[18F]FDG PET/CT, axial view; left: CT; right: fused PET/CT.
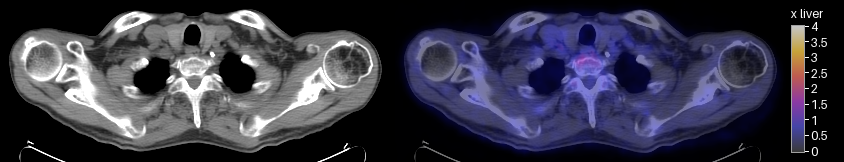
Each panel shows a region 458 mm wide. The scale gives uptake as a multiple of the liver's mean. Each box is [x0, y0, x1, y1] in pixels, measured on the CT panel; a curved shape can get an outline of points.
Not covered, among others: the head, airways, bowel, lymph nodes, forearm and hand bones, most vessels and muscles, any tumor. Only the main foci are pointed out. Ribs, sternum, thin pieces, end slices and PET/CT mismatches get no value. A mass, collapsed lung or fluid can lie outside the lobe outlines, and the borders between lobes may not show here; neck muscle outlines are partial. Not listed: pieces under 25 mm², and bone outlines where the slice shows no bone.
Level of the thoracic inlet.
[{"structure": "left upper lobe", "location": "[220, 56, 253, 92]"}, {"structure": "right upper lobe", "location": "[136, 59, 167, 90]"}, {"structure": "left thyroid lobe", "location": "[199, 25, 213, 50]"}, {"structure": "right thyroid lobe", "location": "[169, 25, 185, 48]"}, {"structure": "left deep back muscles", "location": "[202, 94, 224, 122]", "uptake": "mean uptake 0.4 times the liver's"}, {"structure": "right deep back muscles", "location": "[164, 95, 190, 124]", "uptake": "mean uptake 0.4 times the liver's"}, {"structure": "left clavicle", "location": "[231, 11, 263, 28]", "uptake": "mean uptake 0.2 times the liver's"}, {"structure": "right clavicle", "location": "[115, 12, 150, 30]", "uptake": "mean uptake 0.3 times the liver's"}, {"structure": "left humerus", "location": "[322, 40, 372, 87]", "uptake": "mean uptake 0.1 times the liver's"}, {"structure": "right humerus", "location": "[20, 37, 63, 81]", "uptake": "mean uptake 0.1 times the liver's"}, {"structure": "left scapula", "location": "outline 319,67 333,85 333,89 321,89 314,101 286,111 265,125 256,135 247,135 241,130 242,123 252,116 267,120 288,108 297,99 305,78", "uptake": "mean uptake 0.5 times the liver's"}, {"structure": "right scapula", "location": "outline 70,42 81,45 88,64 88,78 97,90 98,104 115,118 127,118 136,128 144,125 143,134 138,139 124,134 121,128 93,108 68,98 66,92 75,84 73,81 55,80 63,64 73,64 78,60 67,47", "uptake": "mean uptake 0.4 times the liver's"}, {"structure": "vertebrae (parts of two levels)", "location": "[179, 57, 208, 75] and outline 205,76 218,83 221,89 209,89 202,93 198,102 199,125 196,126 193,105 187,95 182,91 170,93 168,90 179,78 183,78 195,90", "uptake": "mean uptake 0.9 times the liver's"}, {"structure": "right ribs", "location": "[132, 58, 147, 69] and [171, 60, 179, 67] and [167, 76, 175, 82] and [124, 86, 137, 97]"}, {"structure": "left ribs", "location": "[241, 51, 257, 67] and [214, 74, 221, 80] and [252, 82, 269, 92]"}]